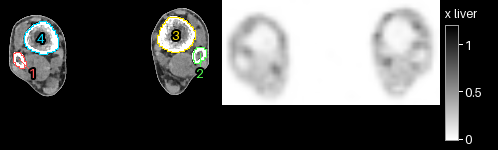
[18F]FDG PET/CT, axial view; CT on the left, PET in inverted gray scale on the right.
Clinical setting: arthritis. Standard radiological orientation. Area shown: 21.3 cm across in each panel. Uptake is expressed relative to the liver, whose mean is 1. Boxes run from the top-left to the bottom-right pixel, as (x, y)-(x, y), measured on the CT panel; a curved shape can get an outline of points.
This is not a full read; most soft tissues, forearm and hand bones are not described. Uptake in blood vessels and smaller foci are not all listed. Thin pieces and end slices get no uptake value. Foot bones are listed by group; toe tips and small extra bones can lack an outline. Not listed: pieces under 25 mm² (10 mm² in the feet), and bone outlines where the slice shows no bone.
The slice passes through the lower legs.
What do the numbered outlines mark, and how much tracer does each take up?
1: right fibula
2: left fibula
3: left tibia, mean uptake 0.1 times the liver's
4: right tibia, mean uptake 0.1 times the liver's